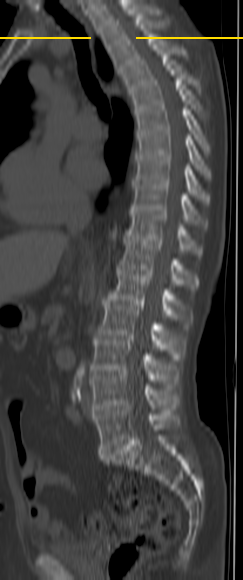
The yellow line on this side view shows where the following axial slice lies.
The line runs through the body of T3.
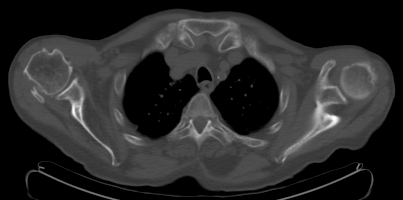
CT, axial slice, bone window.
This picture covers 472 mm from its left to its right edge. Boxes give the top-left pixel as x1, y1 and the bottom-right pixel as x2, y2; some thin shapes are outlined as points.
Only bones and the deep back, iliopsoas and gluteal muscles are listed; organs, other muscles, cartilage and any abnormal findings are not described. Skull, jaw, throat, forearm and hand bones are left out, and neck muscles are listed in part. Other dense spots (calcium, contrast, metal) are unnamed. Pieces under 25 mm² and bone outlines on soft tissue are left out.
Anatomy:
T3 vertebra: x1=187 y1=94 x2=213 y2=116
Part of T4: x1=174 y1=120 x2=227 y2=144
Left 1st rib: x1=252 y1=48 x2=273 y2=71
Left 2nd rib: x1=280 y1=90 x2=288 y2=112
Left 3rd rib: x1=270 y1=122 x2=280 y2=133
Left 4th rib: outline 214,116 221,124 236,134 266,143 252,147 238,139 231,138 217,126
Right 1st rib: x1=143 y1=35 x2=168 y2=56
Right 2nd rib: x1=115 y1=74 x2=124 y2=94
Right 3rd rib: x1=115 y1=109 x2=123 y2=124
Right 4th rib: x1=170 y1=115 x2=186 y2=136 and x1=124 y1=135 x2=143 y2=145
Sternum: x1=180 y1=18 x2=234 y2=36
Left clavicle: x1=218 y1=30 x2=243 y2=51
Right clavicle: x1=176 y1=30 x2=193 y2=46
Left humerus: x1=340 y1=62 x2=376 y2=99
Right humerus: x1=24 y1=49 x2=71 y2=95
Left scapula: outline 331,60 334,64 327,77 341,89 346,101 328,108 340,117 340,121 281,161 278,159 281,152 305,133 305,123 316,107 314,93 319,75 324,64
Right scapula: outline 74,77 86,89 84,119 92,132 111,149 116,164 112,163 109,153 71,115 69,101 55,96 and x1=32 y1=89 x2=43 y2=101
Left deep back muscles: x1=203 y1=140 x2=229 y2=157
Right deep back muscles: x1=167 y1=139 x2=195 y2=160